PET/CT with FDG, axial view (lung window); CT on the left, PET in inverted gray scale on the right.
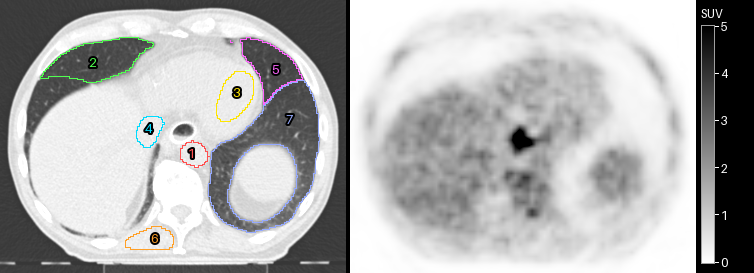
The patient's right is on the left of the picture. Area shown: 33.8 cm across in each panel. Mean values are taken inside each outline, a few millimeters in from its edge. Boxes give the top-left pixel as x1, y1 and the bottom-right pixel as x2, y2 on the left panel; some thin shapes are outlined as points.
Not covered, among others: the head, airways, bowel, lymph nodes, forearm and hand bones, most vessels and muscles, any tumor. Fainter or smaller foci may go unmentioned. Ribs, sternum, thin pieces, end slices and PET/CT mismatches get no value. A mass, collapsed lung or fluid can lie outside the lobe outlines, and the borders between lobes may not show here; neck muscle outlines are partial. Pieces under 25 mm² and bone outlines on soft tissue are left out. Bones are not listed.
Lower chest and upper abdomen.
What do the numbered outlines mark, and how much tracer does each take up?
1: aorta, SUVmean about 1.8, similar to the liver
2: right middle lobe, SUVmean about 0.2, well below the liver
3: left ventricle, SUVmean about 1.3, below the liver
4: inferior vena cava, SUVmean about 1.5, below the liver
5: left upper lobe, SUVmean about 0.2, well below the liver
6: right deep back muscles, SUVmean about 1.1
7: left lower lobe, SUVmean about 0.4, well below the liver
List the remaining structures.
Liver: x1=29 y1=85 x2=150 y2=233; SUVmean about 2.0
Right lower lobe: outline 49,77 68,77 87,84 48,108 30,136 26,158 23,149 26,108 36,83 and outline 157,145 159,146 158,156 153,163 152,171 152,202 142,218 134,222 142,210 148,192 151,160; SUVmean about 0.3, well below the liver
Spleen: x1=236 y1=148 x2=292 y2=201; SUVmean about 2.1, similar to the liver
Myocardium: outline 234,63 250,66 258,74 261,83 258,102 238,132 213,135 203,127 199,108 214,79; SUVmean about 1.6, below the liver
Right atrium: x1=146 y1=91 x2=162 y2=109
Right ventricle: x1=157 y1=53 x2=233 y2=109; SUVmean about 1.5, below the liver
Left deep back muscles: x1=186 y1=230 x2=244 y2=250; SUVmean about 0.8
Focal uptake in the lower chest or upper abdomen, near the midline, next to the aorta and the inferior vena cava, at x1=161 y1=128 x2=183 y2=153: peak over SUV 5, where the scale ends.